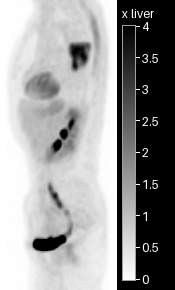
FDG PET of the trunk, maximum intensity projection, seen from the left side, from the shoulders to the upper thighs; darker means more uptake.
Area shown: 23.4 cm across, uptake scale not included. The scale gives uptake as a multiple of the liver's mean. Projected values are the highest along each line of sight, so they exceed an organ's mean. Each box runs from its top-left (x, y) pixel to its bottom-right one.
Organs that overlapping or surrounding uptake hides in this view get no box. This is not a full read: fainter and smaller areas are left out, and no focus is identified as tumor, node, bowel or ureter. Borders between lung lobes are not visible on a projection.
From top to bottom:
Heart: (17, 62) to (67, 105); peak uptake 2.5 times the liver's mean
Urinary bladder: (31, 229) to (71, 253); peak above 4 times the liver's mean, the top of the scale
Kidney region: (44, 102) to (85, 163); peak above 4 times the liver's mean, the top of the scale
An area of increased uptake lies at the level of the chest, covering (67, 42) to (92, 73); peak above 4 times the liver's mean, the top of the scale. Increased uptake at the level of the chest covers (91, 17) to (99, 50) (peak uptake 1.8 times the liver's mean).
Further increased uptake at (47, 184) to (63, 208) (peak uptake 3.7 times the liver's mean) lies outside the named organs, though on this projection it may overlap them.